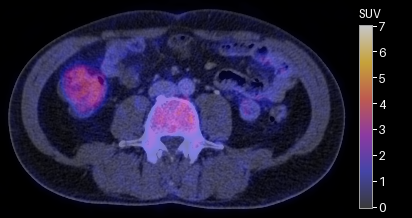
18F-FDG PET/CT, axial view; PET fused with CT.
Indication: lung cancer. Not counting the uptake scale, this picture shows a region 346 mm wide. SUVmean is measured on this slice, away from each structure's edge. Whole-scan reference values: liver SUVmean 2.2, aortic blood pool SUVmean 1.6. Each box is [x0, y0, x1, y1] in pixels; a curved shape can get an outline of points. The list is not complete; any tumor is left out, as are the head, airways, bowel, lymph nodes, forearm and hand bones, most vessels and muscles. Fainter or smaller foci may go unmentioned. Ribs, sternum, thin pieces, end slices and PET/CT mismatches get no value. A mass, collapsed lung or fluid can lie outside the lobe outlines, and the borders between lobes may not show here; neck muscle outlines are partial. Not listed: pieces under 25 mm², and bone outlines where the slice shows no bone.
Abdominal level.
| Structure | Location | Uptake |
|---|---|---|
| aorta | [178, 78, 194, 93] | - |
| inferior vena cava | [149, 80, 176, 94] | SUVmean 1.2, below the liver |
| left deep back muscles | [178, 154, 245, 197] | SUVmean 0.6 |
| right deep back muscles | [95, 151, 166, 196] | SUVmean 0.6 |
| left psoas | [198, 95, 231, 139] | SUVmean 0.7 |
| right psoas | [114, 95, 146, 136] | SUVmean 0.7 |
| vertebra | [120, 97, 222, 162] | SUVmean 2.4 |